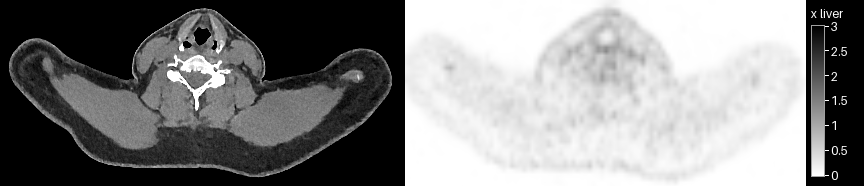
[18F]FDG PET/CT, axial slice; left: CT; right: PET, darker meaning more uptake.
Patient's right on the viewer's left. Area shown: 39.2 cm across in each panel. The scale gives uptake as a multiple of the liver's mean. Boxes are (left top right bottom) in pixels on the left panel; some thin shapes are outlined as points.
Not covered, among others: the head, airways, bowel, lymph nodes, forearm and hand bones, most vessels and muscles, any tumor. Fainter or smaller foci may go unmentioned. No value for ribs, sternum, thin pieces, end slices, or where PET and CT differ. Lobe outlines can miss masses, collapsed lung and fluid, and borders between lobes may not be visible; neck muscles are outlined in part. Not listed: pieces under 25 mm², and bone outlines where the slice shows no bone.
The slice passes through the middle of the neck.
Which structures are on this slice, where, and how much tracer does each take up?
Structures:
- Left deep back muscles (part): (206 106 214 115)
- Cervical vertebrae (parts of two levels): (182 55 227 73) and (173 57 178 64) and (168 68 186 80) and (208 72 221 82) and (167 74 181 80) and (208 78 224 88); mean uptake 0.8 times the liver's